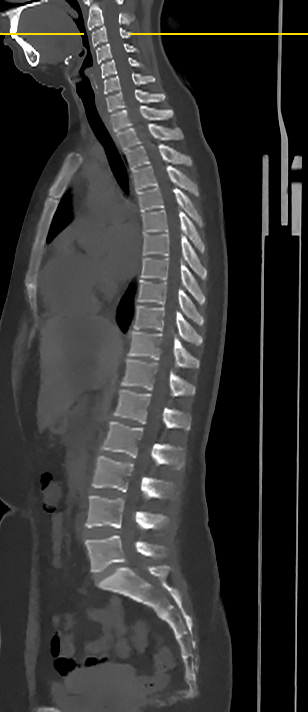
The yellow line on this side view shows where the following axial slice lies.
The line runs through the body of C3.
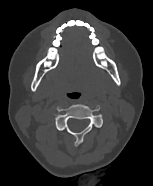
Axial CT, bone window.
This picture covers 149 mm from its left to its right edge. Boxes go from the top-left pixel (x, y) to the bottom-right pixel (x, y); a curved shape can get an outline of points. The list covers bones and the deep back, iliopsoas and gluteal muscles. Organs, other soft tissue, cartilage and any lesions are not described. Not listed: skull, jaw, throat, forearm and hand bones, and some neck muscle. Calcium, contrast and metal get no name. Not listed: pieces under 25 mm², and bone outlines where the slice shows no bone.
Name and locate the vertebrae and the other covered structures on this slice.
C3 vertebra: (52, 103) to (104, 147)